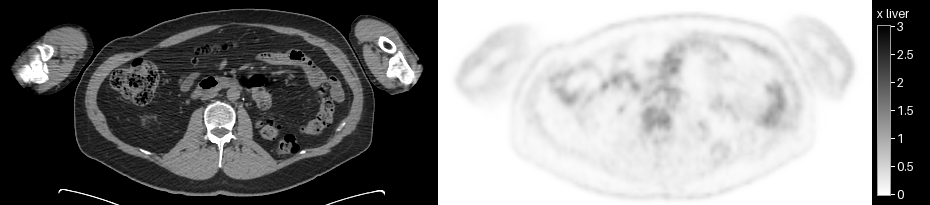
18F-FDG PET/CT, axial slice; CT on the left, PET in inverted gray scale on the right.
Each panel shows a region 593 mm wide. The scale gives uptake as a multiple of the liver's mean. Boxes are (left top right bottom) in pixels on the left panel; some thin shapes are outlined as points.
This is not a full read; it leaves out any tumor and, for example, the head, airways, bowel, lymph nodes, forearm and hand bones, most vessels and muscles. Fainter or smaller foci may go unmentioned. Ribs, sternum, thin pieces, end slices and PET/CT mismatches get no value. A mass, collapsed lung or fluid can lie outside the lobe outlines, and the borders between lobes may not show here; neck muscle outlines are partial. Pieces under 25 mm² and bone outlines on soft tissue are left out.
The slice passes through the abdomen.
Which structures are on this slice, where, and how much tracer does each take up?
Right kidney: (138 113 154 124). Aorta (226 89 238 101): mean uptake 0.8 times the liver's. Inferior vena cava at (203 92 216 99). Left deep back muscles, (225 145 273 177), mean uptake 0.2 times the liver's. The right deep back muscles are at (164 146 217 177), mean uptake 0.2 times the liver's. Left psoas (237 109 251 137): mean uptake 0.2 times the liver's. Right psoas, (187 110 202 138), mean uptake 0.3 times the liver's. The right humerus is at (29 52 47 83), mean uptake 0.2 times the liver's. The vertebra is at (204 102 235 166), mean uptake 1.0 times the liver's. The right rib is at (140 149 149 154). Left rib at (300 150 305 153).